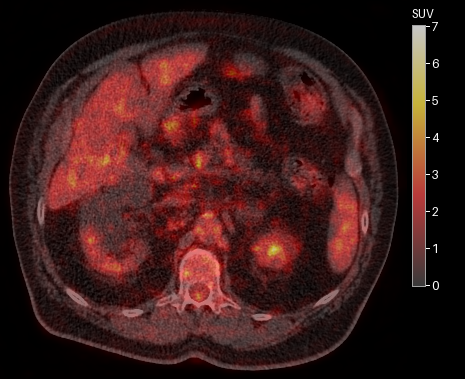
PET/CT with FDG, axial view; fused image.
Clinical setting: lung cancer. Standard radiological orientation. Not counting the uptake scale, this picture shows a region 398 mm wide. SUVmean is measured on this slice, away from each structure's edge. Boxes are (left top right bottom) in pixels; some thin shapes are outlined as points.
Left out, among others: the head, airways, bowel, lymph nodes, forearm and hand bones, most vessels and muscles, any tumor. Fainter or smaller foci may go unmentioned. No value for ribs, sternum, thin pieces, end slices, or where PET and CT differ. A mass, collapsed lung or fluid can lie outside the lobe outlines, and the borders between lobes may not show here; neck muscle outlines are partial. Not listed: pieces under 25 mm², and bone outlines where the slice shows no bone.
The slice passes through the abdomen.
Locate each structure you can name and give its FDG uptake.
| Structure | Location | Uptake |
|---|---|---|
| left adrenal gland | (235 203 256 220) | - |
| gallbladder | (118 121 136 145) | - |
| left kidney | (254 228 294 268) | SUVmean about 3.1, above the liver |
| right kidney | (80 195 146 276) | SUVmean about 1.3, below the liver |
| liver | (49 43 207 208) | SUVmean about 2.2 |
| pancreas | outline 204,143 211,144 217,151 245,155 253,161 254,169 273,177 263,182 244,177 238,173 236,163 226,165 222,159 212,160 207,167 198,168 192,157 | SUVmean about 2.5, similar to the liver |
| spleen | (328 178 357 271) | SUVmean about 2.3, similar to the liver |
| stomach | (166 84 219 120) | SUVmean about 0.7; in or next to it: peak SUV 4.0 in this picture |
| aorta | (194 214 220 243) | SUVmean about 2.4, similar to the liver |
| inferior vena cava | (168 198 182 205) | - |
| portal and splenic vein | (168 163 196 177) and (200 168 225 174) | - |
| left deep back muscles | (203 309 283 345) | SUVmean about 0.7 |
| right deep back muscles | (121 309 193 340) | SUVmean about 0.9 |
| vertebra | (160 249 239 313) | SUVmean about 2.3 |
| right ribs | (38 197 43 222) and (66 288 86 305) and (121 309 142 316) | - |
| left ribs | (361 211 367 231) and (317 289 339 304) and (254 314 271 319) | - |
Increased uptake in or close to the left kidney lies at (269 245 279 254); peak SUV 6.0 in this picture.